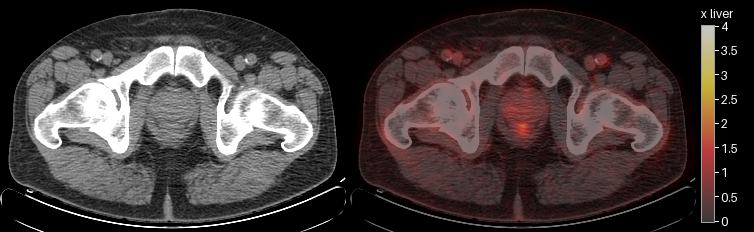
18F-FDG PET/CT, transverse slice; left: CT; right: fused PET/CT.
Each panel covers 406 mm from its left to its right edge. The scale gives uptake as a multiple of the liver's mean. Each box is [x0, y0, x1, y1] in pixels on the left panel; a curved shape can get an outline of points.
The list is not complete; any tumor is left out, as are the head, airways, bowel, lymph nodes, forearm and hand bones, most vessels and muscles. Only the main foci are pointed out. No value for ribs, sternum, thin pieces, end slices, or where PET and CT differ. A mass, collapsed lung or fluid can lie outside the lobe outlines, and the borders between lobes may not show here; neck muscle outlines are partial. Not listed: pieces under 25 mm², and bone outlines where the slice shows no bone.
Pelvis.
| Structure | Location | Uptake |
|---|---|---|
| left femoral artery | [245, 54, 256, 65] | - |
| right femoral artery | [91, 50, 101, 60] | - |
| left femoral vein | [234, 56, 245, 69] | - |
| right femoral vein | [102, 52, 112, 64] | - |
| left gluteus maximus | [187, 153, 289, 203] | mean uptake 0.2 times the liver's |
| right gluteus maximus | [45, 148, 152, 203] | mean uptake 0.3 times the liver's |
| right gluteus medius | [29, 101, 36, 111] | - |
| left iliopsoas | [258, 65, 283, 96] | mean uptake 0.2 times the liver's |
| right iliopsoas | [66, 59, 90, 78] | mean uptake 0.3 times the liver's |
| left acetabulum and ischium | [217, 80, 252, 154] | mean uptake 0.2 times the liver's |
| left pubic bone | [175, 47, 218, 86] | mean uptake 0.2 times the liver's |
| right acetabulum, ischium and pubic bone | outline 160,47 171,49 172,68 151,84 137,81 131,84 128,90 128,143 124,151 114,151 105,139 91,130 108,121 121,107 117,91 100,80 129,70 | mean uptake 0.3 times the liver's |
| left femur | [231, 88, 312, 151] | mean uptake 0.2 times the liver's |
| right femur | [34, 82, 116, 148] | mean uptake 0.3 times the liver's |